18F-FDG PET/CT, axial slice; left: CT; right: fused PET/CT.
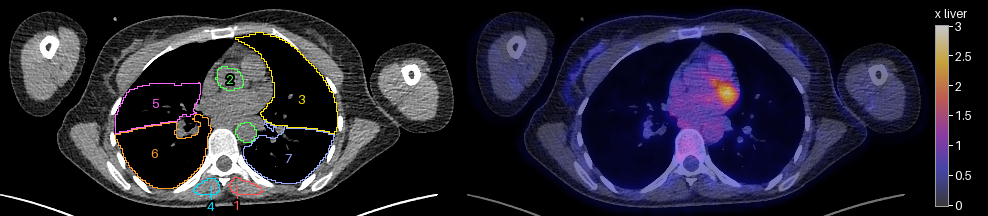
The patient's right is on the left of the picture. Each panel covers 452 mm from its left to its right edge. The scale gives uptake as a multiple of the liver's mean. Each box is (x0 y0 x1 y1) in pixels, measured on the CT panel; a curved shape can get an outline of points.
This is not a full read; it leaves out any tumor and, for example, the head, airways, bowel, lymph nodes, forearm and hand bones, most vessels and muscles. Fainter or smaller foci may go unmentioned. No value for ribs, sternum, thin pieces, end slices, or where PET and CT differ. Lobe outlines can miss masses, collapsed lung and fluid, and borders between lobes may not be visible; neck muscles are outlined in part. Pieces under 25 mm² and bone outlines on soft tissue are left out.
The slice passes through the chest.
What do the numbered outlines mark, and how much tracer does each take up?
1: left deep back muscles, mean uptake 0.4 times the liver's
2: aorta, mean uptake 0.9 times the liver's
3: left upper lobe, mean uptake 0.2 times the liver's
4: right deep back muscles, mean uptake 0.3 times the liver's
5: right middle lobe, mean uptake 0.2 times the liver's
6: right lower lobe, mean uptake 0.2 times the liver's
7: left lower lobe, mean uptake 0.2 times the liver's
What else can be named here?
Right upper lobe: (131 39 231 88); mean uptake 0.1 times the liver's
Left atrium: (207 93 258 122); mean uptake 0.9 times the liver's
Right atrium: (202 69 213 91)
Junction of the right ventricular outflow tract and the main pulmonary artery: (240 53 264 80); mean uptake 1.0 times the liver's
Left humerus: (401 64 420 85); mean uptake 0.2 times the liver's
Right humerus: (39 35 58 58); mean uptake 0.2 times the liver's
Left scapula: (312 174 330 189)
Right scapula: (108 163 129 188)
Sternum: (210 28 234 38)
Vertebrae (parts of two levels): (207 129 249 179) and (220 178 229 185); mean uptake 1.0 times the liver's
Right ribs: (143 47 172 69) and (111 98 121 114) and (111 133 115 145) and (117 153 124 168) and (174 156 210 192) and (134 177 150 192)
Left ribs: (271 29 296 48) and (327 78 335 92) and (337 116 343 129) and (328 146 333 160) and (237 155 272 186) and (299 175 315 189)